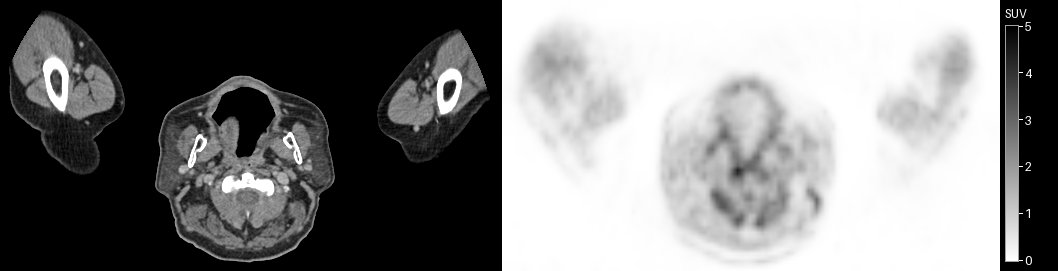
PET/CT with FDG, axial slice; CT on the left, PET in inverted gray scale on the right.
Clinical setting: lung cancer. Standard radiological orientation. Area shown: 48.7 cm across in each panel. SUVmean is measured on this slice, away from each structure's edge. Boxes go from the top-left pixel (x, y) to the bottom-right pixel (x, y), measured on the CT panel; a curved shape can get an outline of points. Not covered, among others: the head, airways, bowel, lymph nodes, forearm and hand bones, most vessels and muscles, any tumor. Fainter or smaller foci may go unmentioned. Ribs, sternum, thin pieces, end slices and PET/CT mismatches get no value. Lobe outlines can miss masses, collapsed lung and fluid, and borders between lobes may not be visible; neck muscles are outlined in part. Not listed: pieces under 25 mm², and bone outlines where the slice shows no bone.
Level of the upper cervical spine.
[{"structure": "left humerus", "location": "(437, 68) to (461, 114)", "uptake": "SUVmean about 1.2"}, {"structure": "right humerus", "location": "(43, 55) to (68, 111)", "uptake": "SUVmean about 1.3"}, {"structure": "cervical vertebrae (parts of two levels)", "location": "(239, 174) to (262, 188) and (222, 175) to (233, 191) and (260, 180) to (273, 194)"}]
Focal uptake at the level of the upper neck, right of the midline, next to the spine, at (231, 166) to (242, 177): peak SUV 4.3 in this picture. There is a focus of increased uptake at the level of the upper neck, right of the midline, behind the spine (peak SUV 3.3 in this picture), at (213, 194) to (224, 208).